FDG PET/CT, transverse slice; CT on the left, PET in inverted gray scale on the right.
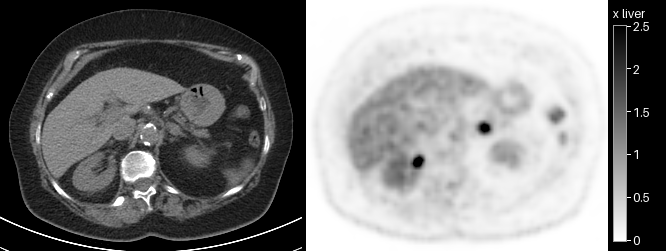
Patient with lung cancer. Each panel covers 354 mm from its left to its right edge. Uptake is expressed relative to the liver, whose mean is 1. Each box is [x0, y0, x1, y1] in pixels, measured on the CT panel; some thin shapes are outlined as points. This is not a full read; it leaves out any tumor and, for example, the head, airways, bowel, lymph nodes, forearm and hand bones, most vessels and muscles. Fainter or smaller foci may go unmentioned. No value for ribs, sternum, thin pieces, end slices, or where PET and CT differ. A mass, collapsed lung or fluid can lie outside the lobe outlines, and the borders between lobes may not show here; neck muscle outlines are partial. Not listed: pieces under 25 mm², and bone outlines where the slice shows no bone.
Abdominal level.
Structures:
- Left adrenal: [166, 123, 186, 138]
- Left kidney: [185, 146, 209, 165]
- Right kidney: [73, 152, 115, 191]; about 1.2 x liver
- Liver: [42, 68, 183, 177]; here 1.0 times the whole liver's mean
- Pancreas: [191, 128, 209, 137]
- Spleen: [224, 158, 252, 186]
- Stomach with its contents: [180, 84, 224, 125]; about 0.6 x liver; within 1 cm of its outline or inside it: up to 2.2 x liver
- Aorta: [139, 124, 159, 145]; about 0.8 x liver
- IVC: [112, 119, 135, 140]; about 0.8 x liver
- Portal or splenic vein: outline 111,97 114,98 115,105 122,111 111,118 93,122 93,117 99,115 109,106 and [174, 117, 182, 124]
- Left paraspinal muscles: [153, 195, 202, 217]; about 0.3 x liver
- Right paraspinal muscles: [93, 201, 144, 224]; about 0.4 x liver
- Vertebrae (parts of two levels): [122, 151, 154, 171] and [125, 168, 151, 181] and [134, 187, 155, 209]
- Right ribs: [36, 126, 39, 141] and [53, 181, 68, 198] and [112, 196, 124, 205]
- Left ribs: [260, 98, 265, 109] and [264, 136, 268, 152] and [225, 186, 241, 195] and [165, 186, 178, 193]
Increased uptake in or close to the right kidney lies at [107, 156, 117, 167]; peak above the display maximum of 2.5 x liver.
Focal uptake at the edge of the left adrenal, at [174, 123, 183, 132]: peak above the display maximum of 2.5 x liver.